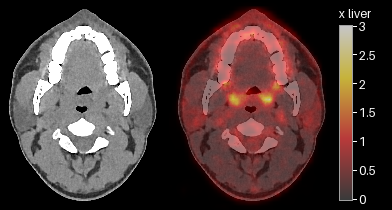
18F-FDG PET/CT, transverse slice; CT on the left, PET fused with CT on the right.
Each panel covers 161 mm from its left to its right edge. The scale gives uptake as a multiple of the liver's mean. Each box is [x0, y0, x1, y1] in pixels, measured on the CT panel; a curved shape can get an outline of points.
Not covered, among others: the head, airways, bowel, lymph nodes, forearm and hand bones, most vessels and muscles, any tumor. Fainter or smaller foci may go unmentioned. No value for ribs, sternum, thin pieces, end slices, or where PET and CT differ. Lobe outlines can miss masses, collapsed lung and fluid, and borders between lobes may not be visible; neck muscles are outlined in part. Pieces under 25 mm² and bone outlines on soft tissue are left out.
Level of the upper cervical spine.
Cervical vertebrae (parts of two levels) at [71, 118, 93, 136] and [100, 137, 107, 143] and [60, 140, 73, 150] and [94, 140, 105, 148].
There is a focus of increased uptake at the level of the upper neck, left of the midline, in front of the spine (peak uptake 2.7 times the liver's mean), at [89, 93, 103, 103]. A focus of increased uptake lies at the level of the upper neck, right of the midline, in front of the spine, at [60, 93, 75, 105]; peak uptake 2.2 times the liver's mean. Focal uptake at the level of the upper neck, left of the midline, in front of the spine, at [104, 83, 110, 89]: peak uptake 1.7 times the liver's mean.